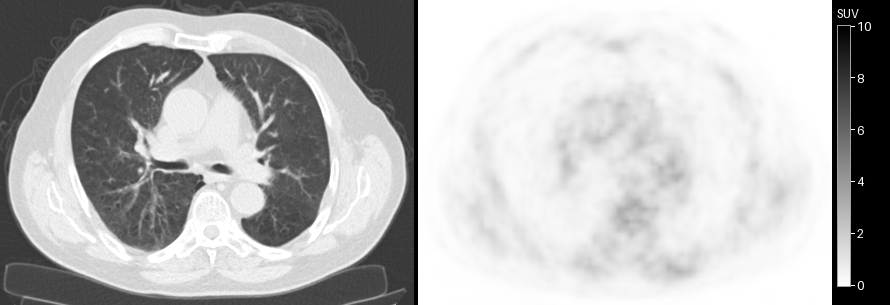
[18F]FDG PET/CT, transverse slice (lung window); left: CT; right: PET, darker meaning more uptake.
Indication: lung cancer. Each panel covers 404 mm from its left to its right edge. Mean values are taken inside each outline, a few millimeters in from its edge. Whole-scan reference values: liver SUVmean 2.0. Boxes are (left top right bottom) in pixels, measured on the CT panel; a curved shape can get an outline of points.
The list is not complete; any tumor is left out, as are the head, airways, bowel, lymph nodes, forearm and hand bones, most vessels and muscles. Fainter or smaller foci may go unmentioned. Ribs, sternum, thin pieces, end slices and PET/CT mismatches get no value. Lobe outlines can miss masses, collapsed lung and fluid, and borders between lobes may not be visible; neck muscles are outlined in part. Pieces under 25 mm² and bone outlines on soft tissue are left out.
Thoracic level.
On this slice:
- Left lower lobe: (241 185 319 246); SUVmean 0.5, well below the liver
- Right lower lobe: (112 173 203 250); SUVmean 0.5, well below the liver
- Left upper lobe: (207 53 329 206); SUVmean 0.4, well below the liver
- Right upper lobe: (70 43 202 232); SUVmean 0.4, well below the liver
- Aorta: (164 88 206 130) and (230 183 263 215); SUVmean 1.4, below the liver
- Pulmonary artery: outline 220,94 228,94 236,100 239,107 237,142 244,154 268,171 265,178 249,179 238,175 216,144 172,158 157,155 160,148 196,139; SUVmean 1.7, similar to the liver
- Left deep back muscles: (218 250 256 272); SUVmean 1.7
- Right deep back muscles: (166 251 206 272); SUVmean 1.4
- Left scapula: outline 361,168 369,179 368,192 356,201 343,220 331,229 325,230 328,225 346,214 356,198 357,176; SUVmean 1.4
- Right scapula: outline 52,184 62,200 61,206 65,214 83,232 89,234 93,238 92,240 81,234 63,213 51,207 48,190; SUVmean 0.9
- Sternum: (174 33 216 50)
- Vertebrae (parts of two levels): (177 193 246 256) and (207 250 216 261); SUVmean 2.3
- Right ribs: (89 43 118 67) and outline 70,167 75,171 80,187 85,194 89,216 76,195 70,178 and outline 189,223 193,229 175,253 160,261 152,261 149,258 152,254 171,245 and (101 234 131 259)
- Left ribs: outline 297,68 316,83 328,110 329,124 324,118 314,90 and (329 159 337 193) and (309 210 328 243) and outline 233,223 254,243 272,250 286,251 289,255 280,258 267,258 260,255 256,246 233,233 231,230